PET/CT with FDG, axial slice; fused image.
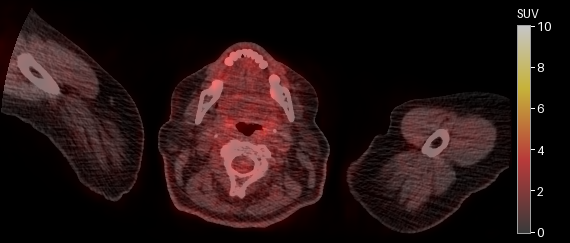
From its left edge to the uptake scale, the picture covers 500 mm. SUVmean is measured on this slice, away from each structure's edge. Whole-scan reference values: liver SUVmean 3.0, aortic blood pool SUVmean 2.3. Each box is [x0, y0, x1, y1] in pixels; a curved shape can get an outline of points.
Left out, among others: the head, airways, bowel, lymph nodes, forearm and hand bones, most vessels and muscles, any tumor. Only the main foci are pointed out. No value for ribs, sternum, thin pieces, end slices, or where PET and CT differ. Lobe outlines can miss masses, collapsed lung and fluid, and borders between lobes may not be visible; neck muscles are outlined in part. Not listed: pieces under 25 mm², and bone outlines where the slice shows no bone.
Level of the upper cervical spine.
| Structure | Location | Uptake |
|---|---|---|
| left humerus | [422, 128, 449, 156] | SUVmean 0.8 |
| right humerus | outline 20,54 40,65 57,88 57,94 41,88 23,72 18,64 | - |
| cervical vertebra | [221, 140, 270, 197] | SUVmean 1.9 |